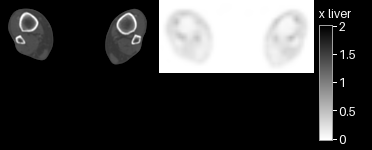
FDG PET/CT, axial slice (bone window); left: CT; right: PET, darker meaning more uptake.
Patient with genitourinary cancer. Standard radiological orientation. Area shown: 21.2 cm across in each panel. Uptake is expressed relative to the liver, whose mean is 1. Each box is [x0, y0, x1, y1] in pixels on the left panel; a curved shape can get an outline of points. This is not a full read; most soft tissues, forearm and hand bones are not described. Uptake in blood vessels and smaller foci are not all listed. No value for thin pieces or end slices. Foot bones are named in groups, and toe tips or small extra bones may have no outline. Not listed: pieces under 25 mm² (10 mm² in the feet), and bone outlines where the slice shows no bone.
The slice passes through the lower legs.
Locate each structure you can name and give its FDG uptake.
Left fibula at [131, 34, 141, 44]. Right fibula at [15, 34, 24, 44]. Left tibia [116, 12, 136, 35]: mean uptake 0.1 times the liver's. Right tibia [19, 12, 38, 32]: mean uptake 0.1 times the liver's.